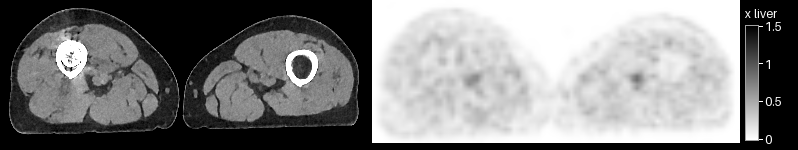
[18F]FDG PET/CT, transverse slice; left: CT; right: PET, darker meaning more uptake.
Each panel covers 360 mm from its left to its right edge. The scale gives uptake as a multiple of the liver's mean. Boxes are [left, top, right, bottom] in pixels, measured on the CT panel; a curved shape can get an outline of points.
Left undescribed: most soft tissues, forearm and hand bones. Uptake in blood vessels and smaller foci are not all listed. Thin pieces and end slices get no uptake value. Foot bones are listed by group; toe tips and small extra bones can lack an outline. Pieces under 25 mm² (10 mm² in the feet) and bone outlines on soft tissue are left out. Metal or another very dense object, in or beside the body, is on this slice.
Thigh level.
On this slice:
Left femur: [285, 48, 318, 86]; about 0.1 x liver
Right femur: [56, 39, 87, 78]; about 0.2 x liver